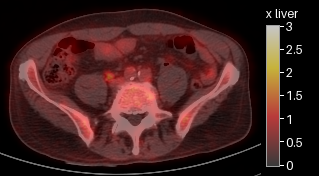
[18F]FDG PET/CT, axial slice; PET fused with CT.
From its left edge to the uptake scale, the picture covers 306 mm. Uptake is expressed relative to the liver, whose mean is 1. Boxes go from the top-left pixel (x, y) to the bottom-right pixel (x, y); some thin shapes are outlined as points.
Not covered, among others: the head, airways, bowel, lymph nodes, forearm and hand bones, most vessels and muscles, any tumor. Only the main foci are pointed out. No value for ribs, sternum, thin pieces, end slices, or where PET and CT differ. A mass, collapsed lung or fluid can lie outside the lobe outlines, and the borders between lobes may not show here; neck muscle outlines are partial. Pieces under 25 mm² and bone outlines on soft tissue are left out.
Pelvis.
| Structure | Location | Uptake |
|---|---|---|
| left common iliac artery | (138, 69) to (150, 80) | - |
| right common iliac artery | (124, 67) to (135, 79) | - |
| right common iliac vein | (110, 78) to (122, 87) | - |
| left deep back muscles | (141, 131) to (176, 156) | mean uptake 0.4 times the liver's |
| right deep back muscles | (94, 130) to (130, 158) | mean uptake 0.4 times the liver's |
| left gluteus medius | outline (225, 90) (228, 91) (227, 97) (221, 105) (203, 122) (194, 124) (202, 108) | - |
| right gluteus medius | outline (26, 91) (64, 114) (72, 122) (75, 132) (63, 129) (38, 112) (27, 100) | mean uptake 0.4 times the liver's |
| left psoas | (157, 68) to (185, 101) | mean uptake 0.3 times the liver's |
| left iliopsoas | (186, 90) to (205, 104) | - |
| right psoas | (75, 75) to (106, 104) | mean uptake 0.4 times the liver's |
| right iliacus | outline (46, 90) (67, 97) (77, 106) (77, 108) (70, 107) (51, 98) (46, 93) | - |
| left ilium | outline (227, 63) (231, 63) (238, 71) (237, 80) (197, 111) (181, 137) (176, 128) (181, 113) (216, 87) | mean uptake 0.9 times the liver's |
| right ilium | outline (29, 59) (35, 66) (42, 90) (56, 102) (86, 117) (92, 132) (88, 145) (65, 112) (20, 78) (19, 67) | mean uptake 0.9 times the liver's |
| vertebra | outline (129, 84) (149, 88) (157, 108) (171, 115) (152, 120) (151, 125) (141, 131) (137, 139) (136, 154) (132, 151) (133, 140) (129, 133) (126, 130) (116, 131) (116, 119) (105, 115) (113, 107) (118, 92) | mean uptake 1.0 times the liver's |